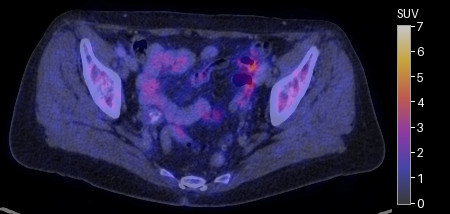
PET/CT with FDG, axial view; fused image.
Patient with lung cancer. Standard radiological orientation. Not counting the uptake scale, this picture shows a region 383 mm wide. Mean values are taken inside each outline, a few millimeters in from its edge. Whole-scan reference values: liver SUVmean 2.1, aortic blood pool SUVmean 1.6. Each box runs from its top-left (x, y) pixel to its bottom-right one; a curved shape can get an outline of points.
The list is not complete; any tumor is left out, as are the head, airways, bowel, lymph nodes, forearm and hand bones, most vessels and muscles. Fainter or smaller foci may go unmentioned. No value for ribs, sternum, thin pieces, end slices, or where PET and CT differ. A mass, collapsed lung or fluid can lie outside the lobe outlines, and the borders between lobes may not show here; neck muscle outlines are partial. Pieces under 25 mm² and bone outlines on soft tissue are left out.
Pelvic level.
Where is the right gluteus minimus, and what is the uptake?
Outline (67, 37) (74, 43) (78, 78) (97, 109) (91, 109) (78, 98) (62, 72) (62, 40); SUVmean about 0.8.
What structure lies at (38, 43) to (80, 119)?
Right gluteus medius, SUVmean about 0.9.
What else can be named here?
Right gluteus maximus: outline (41, 111) (121, 140) (151, 163) (160, 174) (160, 181) (144, 178) (106, 159) (56, 146) (42, 129); SUVmean about 0.8
Left iliopsoas: outline (309, 36) (317, 39) (294, 69) (278, 81) (267, 82) (268, 68) (296, 42); SUVmean about 0.8
Right external iliac vein: (124, 56) to (137, 70)
Left external iliac vein: (253, 73) to (264, 84)
Left external iliac artery: (256, 62) to (267, 72)
Right ilium: (79, 39) to (120, 116); SUVmean about 1.8
Sacrum: (178, 176) to (206, 189) and (215, 174) to (229, 183) and (161, 168) to (172, 176)
Left gluteus maximus: (238, 128) to (343, 181); SUVmean about 0.7
Left gluteus minimus: outline (327, 50) (337, 54) (328, 79) (308, 109) (295, 118) (315, 79) (319, 59); SUVmean about 0.8
Right external iliac artery: (116, 47) to (124, 56)
Left gluteus medius: (285, 56) to (351, 135); SUVmean about 0.9
Left ilium: (270, 47) to (317, 124); SUVmean about 2.0
Right iliopsoas: outline (82, 25) (117, 51) (124, 63) (121, 75) (98, 58) (90, 42) (79, 33); SUVmean about 0.9